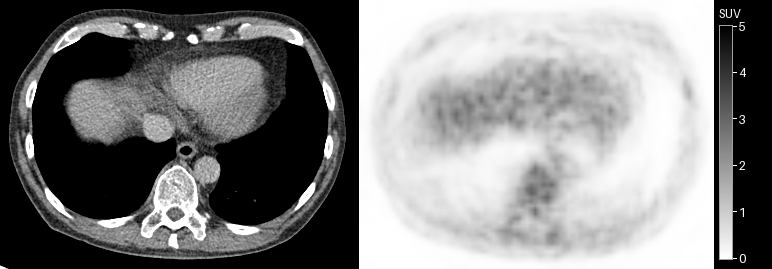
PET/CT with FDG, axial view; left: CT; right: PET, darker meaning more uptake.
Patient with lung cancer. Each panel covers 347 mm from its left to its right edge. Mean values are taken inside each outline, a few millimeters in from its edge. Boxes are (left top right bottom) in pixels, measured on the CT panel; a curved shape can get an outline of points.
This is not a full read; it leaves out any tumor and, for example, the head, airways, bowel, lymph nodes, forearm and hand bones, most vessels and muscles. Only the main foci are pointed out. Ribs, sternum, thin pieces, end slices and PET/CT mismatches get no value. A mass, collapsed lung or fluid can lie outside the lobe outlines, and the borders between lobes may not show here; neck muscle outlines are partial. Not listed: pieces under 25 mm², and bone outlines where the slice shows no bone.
Level of the lung bases and upper abdomen.
Structures:
Liver: (66 79 144 141); SUVmean about 2.1
Left lower lobe: (209 91 327 224); SUVmean about 0.3
Right lower lobe: (34 93 174 218); SUVmean about 0.4
Right middle lobe: (34 34 127 104); SUVmean about 0.3
Left upper lobe: (286 43 322 93); SUVmean about 0.2
Myocardium: (206 79 265 135); SUVmean about 1.6
Right ventricle: (166 57 260 109); SUVmean about 1.7
Aorta: (194 156 219 183); SUVmean about 1.2
Inferior vena cava: (143 114 174 141); SUVmean about 1.5
Left deep back muscles: (180 230 242 250); SUVmean about 1.3
Right deep back muscles: (115 225 168 247); SUVmean about 1.3
Vertebrae (parts of two levels): (141 165 204 240) and (169 234 176 246); SUVmean about 2.1
Right ribs: (55 28 83 50) and (26 80 36 106) and (26 134 33 156) and (44 188 70 216) and (98 217 129 226)
Left ribs: (286 27 301 44) and (323 80 333 109) and (325 134 331 156) and (295 182 314 209) and (227 225 259 233)